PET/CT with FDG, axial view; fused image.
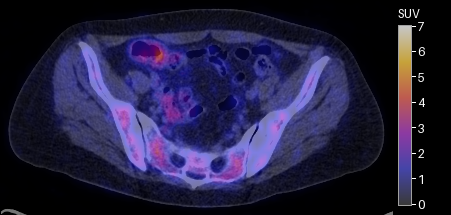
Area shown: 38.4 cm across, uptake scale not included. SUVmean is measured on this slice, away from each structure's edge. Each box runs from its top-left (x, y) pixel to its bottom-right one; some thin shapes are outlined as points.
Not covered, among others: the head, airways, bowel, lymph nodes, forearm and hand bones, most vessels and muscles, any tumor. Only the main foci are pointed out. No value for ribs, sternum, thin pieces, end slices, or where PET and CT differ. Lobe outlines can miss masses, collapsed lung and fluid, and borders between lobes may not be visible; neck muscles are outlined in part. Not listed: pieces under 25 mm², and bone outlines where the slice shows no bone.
Pelvis.
Outlined structures:
- Left iliac artery: (254, 80) to (259, 86)
- Right iliac artery: (151, 72) to (158, 80)
- Left iliac vein: (246, 86) to (256, 99)
- Right iliac vein: (151, 80) to (158, 88)
- Right paraspinal muscles: (166, 177) to (187, 185)
- Left gluteus maximus: outline (317, 137) (327, 138) (318, 151) (279, 173) (259, 179) (275, 161); mean SUV 0.5
- Right gluteus maximus: outline (63, 121) (87, 127) (145, 176) (129, 173) (101, 154) (69, 139) (62, 131); mean SUV 0.6
- Left gluteus medius: outline (337, 74) (344, 77) (347, 89) (347, 99) (338, 119) (279, 153) (277, 147) (286, 130) (325, 102); mean SUV 0.8
- Right gluteus medius: outline (62, 57) (70, 60) (77, 88) (113, 121) (119, 142) (112, 142) (90, 123) (72, 119) (58, 111) (54, 74) (57, 61); mean SUV 0.8
- Left gluteus minimus: outline (328, 64) (335, 67) (336, 74) (324, 96) (307, 113) (294, 119) (292, 117) (297, 110) (314, 93) (320, 72); mean SUV 0.8
- Right gluteus minimus: outline (75, 49) (81, 54) (91, 86) (107, 108) (98, 105) (78, 82) (71, 56); mean SUV 1.0
- Left iliopsoas muscle: (257, 52) to (318, 109); mean SUV 0.8
- Right iliopsoas muscle: (98, 52) to (148, 102); mean SUV 0.9
- Left iliac bone: outline (323, 57) (328, 59) (319, 72) (313, 93) (285, 123) (267, 162) (246, 176) (249, 144) (260, 121) (272, 110) (287, 106) (297, 96) (312, 67); mean SUV 1.5
- Right iliac bone: outline (80, 43) (93, 50) (99, 73) (110, 93) (130, 104) (138, 114) (136, 120) (141, 127) (145, 170) (135, 165) (126, 154) (112, 110) (89, 79) (88, 64); mean SUV 2.0
- Sacrum: outline (140, 115) (150, 118) (161, 136) (175, 146) (188, 147) (200, 154) (216, 152) (218, 156) (208, 164) (215, 174) (221, 172) (228, 162) (226, 155) (222, 154) (226, 149) (236, 146) (253, 127) (244, 174) (230, 182) (211, 180) (192, 188) (181, 177) (163, 173) (146, 157); mean SUV 2.3